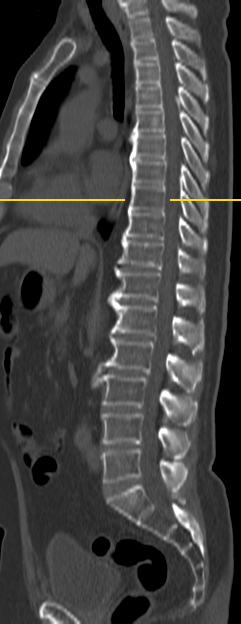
Sagittal CT along the spine; the yellow line, broken over the vertebra, marks the level of the next picture.
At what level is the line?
Level: T9.
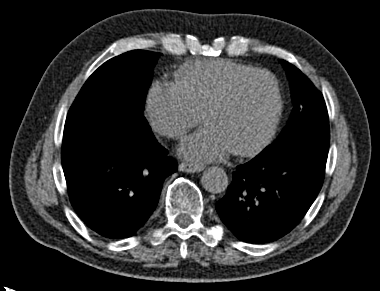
Axial CT, soft-tissue window.
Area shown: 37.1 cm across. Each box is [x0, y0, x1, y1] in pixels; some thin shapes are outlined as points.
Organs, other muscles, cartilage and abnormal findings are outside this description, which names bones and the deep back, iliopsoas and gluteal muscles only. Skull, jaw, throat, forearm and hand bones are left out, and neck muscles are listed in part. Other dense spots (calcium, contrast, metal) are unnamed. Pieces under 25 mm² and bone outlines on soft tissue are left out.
Labeled structures:
- Part of T8: [180, 241, 185, 256]
- T9 vertebra: [151, 178, 216, 245]
- Left 5th rib: [288, 55, 301, 68]
- Left 6th rib: [323, 87, 333, 119]
- Left 7th rib: [325, 146, 335, 174]
- Left 8th rib: [303, 195, 322, 226]
- Left 9th rib: [232, 242, 273, 254] and [212, 227, 222, 239]
- Right 5th rib: [85, 44, 116, 79]
- Right 6th rib: [54, 107, 65, 145]
- Right 7th rib: [54, 166, 65, 192]
- Right 8th rib: [66, 209, 91, 240]
- Right 9th rib: [109, 237, 138, 249]
- Sternum: [191, 43, 219, 55]
- Left deep back muscles: [189, 241, 236, 263]
- Right deep back muscles: [134, 240, 178, 262]